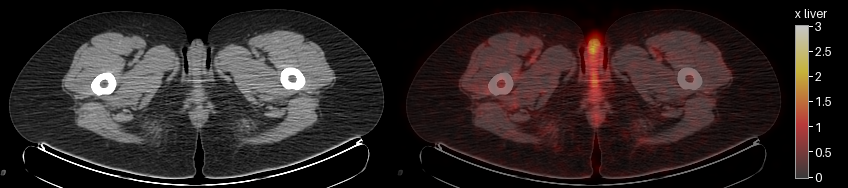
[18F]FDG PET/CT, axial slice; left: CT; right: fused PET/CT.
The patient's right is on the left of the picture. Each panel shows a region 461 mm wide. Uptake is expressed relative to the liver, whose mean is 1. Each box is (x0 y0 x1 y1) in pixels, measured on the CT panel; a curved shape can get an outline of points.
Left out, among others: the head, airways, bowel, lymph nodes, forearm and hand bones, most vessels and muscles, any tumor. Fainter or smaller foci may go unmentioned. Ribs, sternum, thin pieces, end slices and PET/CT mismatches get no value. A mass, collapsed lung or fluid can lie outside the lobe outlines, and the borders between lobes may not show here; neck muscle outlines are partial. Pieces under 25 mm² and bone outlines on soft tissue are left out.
Level of the upper thighs, below the pelvic bones.
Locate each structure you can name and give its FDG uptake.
The left gluteus maximus is at (264 98 314 139), mean uptake 0.2 times the liver's. Right gluteus maximus (78 104 133 140): mean uptake 0.2 times the liver's. Left femur (280 67 304 89): mean uptake 0.3 times the liver's. Right femur (91 72 115 95): mean uptake 0.4 times the liver's.